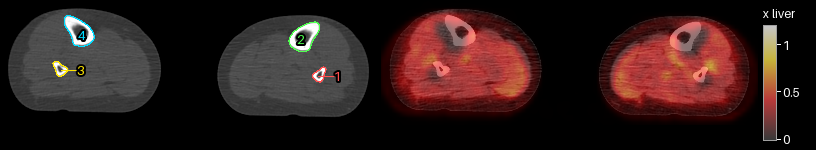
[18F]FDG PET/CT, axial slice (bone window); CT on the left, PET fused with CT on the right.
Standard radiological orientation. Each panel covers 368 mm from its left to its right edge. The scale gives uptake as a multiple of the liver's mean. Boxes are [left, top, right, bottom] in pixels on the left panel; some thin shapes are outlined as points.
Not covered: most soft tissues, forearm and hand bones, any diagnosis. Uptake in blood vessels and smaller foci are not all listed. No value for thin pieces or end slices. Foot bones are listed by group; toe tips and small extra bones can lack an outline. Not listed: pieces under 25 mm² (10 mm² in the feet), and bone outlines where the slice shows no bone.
Lower legs.
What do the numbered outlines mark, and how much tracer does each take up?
1: left fibula
2: left tibia, about 0.2 x liver
3: right fibula
4: right tibia, about 0.2 x liver